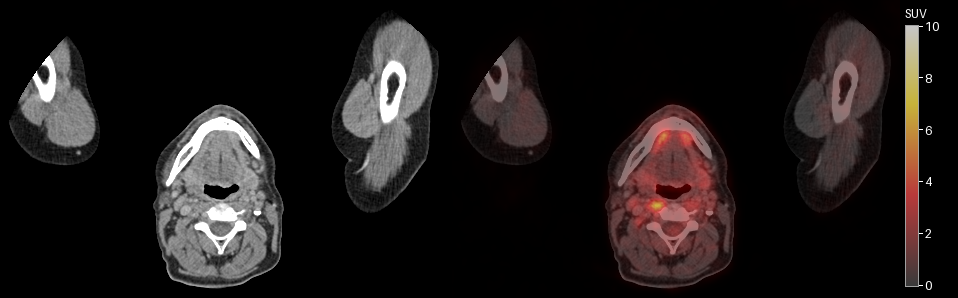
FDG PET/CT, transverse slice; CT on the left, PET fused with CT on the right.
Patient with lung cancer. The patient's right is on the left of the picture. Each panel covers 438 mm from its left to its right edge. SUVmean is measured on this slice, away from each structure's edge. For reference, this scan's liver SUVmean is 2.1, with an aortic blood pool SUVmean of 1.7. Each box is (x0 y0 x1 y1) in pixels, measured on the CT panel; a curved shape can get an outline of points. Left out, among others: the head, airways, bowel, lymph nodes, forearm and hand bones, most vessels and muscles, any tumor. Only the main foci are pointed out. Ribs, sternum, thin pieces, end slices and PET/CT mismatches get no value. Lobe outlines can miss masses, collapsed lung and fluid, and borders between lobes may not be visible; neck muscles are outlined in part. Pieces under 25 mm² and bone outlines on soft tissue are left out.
Level of the upper cervical spine.
| Structure | Location | Uptake |
|---|---|---|
| left humerus | (380 59 405 124) | SUVmean about 0.8 |
| right humerus | (34 58 55 102) | SUVmean about 0.5 |
| cervical vertebrae (parts of two levels) | (207 207 243 220) and (235 221 245 230) and outline 198,223 205,223 215,237 225,237 235,226 242,230 237,231 228,240 222,253 218,253 218,247 212,238 195,226 | - |
Focal uptake at the level of the upper neck, right of the midline, next to the spine, at (194 198 214 214): peak SUV 6.7 in this picture. Focal uptake at the level of the upper neck, over 4 cm in front of the spine, near the midline, at (203 129 218 150): peak SUV 5.3 in this picture. Focal uptake at the level of the upper neck, over 4 cm in front of the spine, at (226 132 240 145): peak SUV 4.3 in this picture. Focal uptake at the level of the upper neck, left of the midline, next to the spine, at (236 202 245 206): peak SUV 3.0 in this picture.